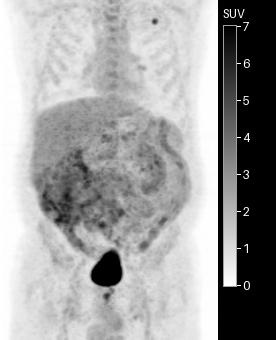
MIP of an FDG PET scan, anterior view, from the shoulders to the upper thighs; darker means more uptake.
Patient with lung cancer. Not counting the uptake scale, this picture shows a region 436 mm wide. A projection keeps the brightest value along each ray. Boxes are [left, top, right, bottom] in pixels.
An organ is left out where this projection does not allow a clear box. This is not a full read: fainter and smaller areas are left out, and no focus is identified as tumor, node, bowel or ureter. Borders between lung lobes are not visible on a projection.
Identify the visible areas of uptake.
Organs that stand out:
Liver: [28, 98, 150, 190]; projected value about SUV 2.8
Left kidney: [130, 137, 170, 201]; peak SUV 5.2 in this picture
Right kidney: [44, 143, 88, 204]; peak SUV 5.0 in this picture
Urinary bladder: [88, 248, 123, 288]; peak above SUV 7, the top of the scale
There is a focus of increased uptake in the left lung field, in or next to the left upper lobe (peak SUV 5.6 in this picture), at [151, 17, 157, 24].
Further areas of uptake project over the abdomen or pelvis at [47, 160, 101, 219], [107, 209, 117, 224], [73, 149, 82, 160], [74, 239, 83, 249], [116, 207, 125, 218] and [157, 216, 167, 225]; brightest of these: peak SUV 6.5 in this picture.